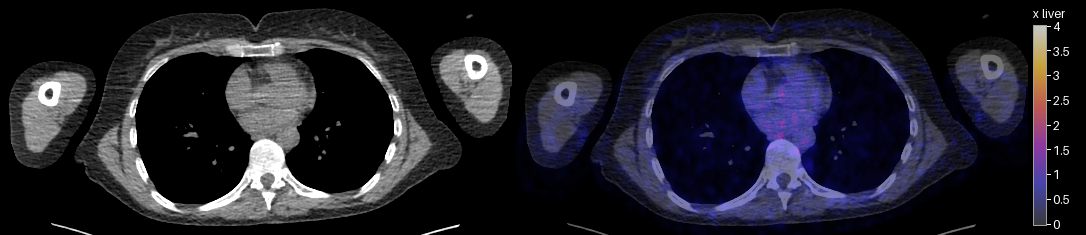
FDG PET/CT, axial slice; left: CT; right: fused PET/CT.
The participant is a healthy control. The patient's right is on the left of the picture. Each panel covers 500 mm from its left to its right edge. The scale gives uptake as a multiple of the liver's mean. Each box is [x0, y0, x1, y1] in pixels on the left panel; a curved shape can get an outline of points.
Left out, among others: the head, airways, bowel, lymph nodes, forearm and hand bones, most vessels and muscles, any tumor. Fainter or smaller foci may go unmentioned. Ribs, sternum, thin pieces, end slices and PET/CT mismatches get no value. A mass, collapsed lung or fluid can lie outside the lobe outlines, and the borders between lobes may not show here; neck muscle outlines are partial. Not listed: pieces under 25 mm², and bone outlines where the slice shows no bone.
Chest.
Outlined structures:
- Left lower lobe: [287, 83, 393, 191]; mean uptake 0.2 times the liver's
- Right lower lobe: [136, 95, 251, 203]; mean uptake 0.2 times the liver's
- Right middle lobe: [141, 54, 248, 122]; mean uptake 0.2 times the liver's
- Left upper lobe: [298, 49, 377, 114]; mean uptake 0.1 times the liver's
- Myocardium: [275, 76, 313, 109]; mean uptake 0.5 times the liver's
- Left atrium: [240, 101, 296, 132]; mean uptake 0.9 times the liver's
- Right atrium: [223, 69, 252, 111]; mean uptake 0.7 times the liver's
- Left ventricle: [271, 86, 291, 102]
- Right ventricle: [258, 61, 297, 82]; mean uptake 0.5 times the liver's
- Aorta: [276, 128, 300, 150] and [252, 85, 271, 102]; mean uptake 0.9 times the liver's
- Left deep back muscles: [274, 193, 314, 212]; mean uptake 0.4 times the liver's
- Right deep back muscles: [229, 193, 265, 214]; mean uptake 0.4 times the liver's
- Left humerus: [464, 55, 487, 78]; mean uptake 0.1 times the liver's
- Right humerus: [38, 81, 60, 105]; mean uptake 0.3 times the liver's
- Sternum: [240, 45, 275, 55]
- Vertebrae (parts of two levels): [249, 139, 283, 188] and [263, 192, 274, 208]
- Right ribs: [144, 59, 166, 80] and [129, 99, 137, 117] and [131, 129, 136, 146] and [137, 160, 148, 180] and outline 247,170 250,180 236,198 213,208 201,208 233,190 and [152, 192, 180, 211]
- Left ribs: [363, 61, 380, 78] and [389, 95, 397, 111] and [394, 119, 400, 135] and [385, 144, 394, 163] and outline 285,168 302,185 328,196 317,197 298,193 284,178 and [354, 175, 377, 197]